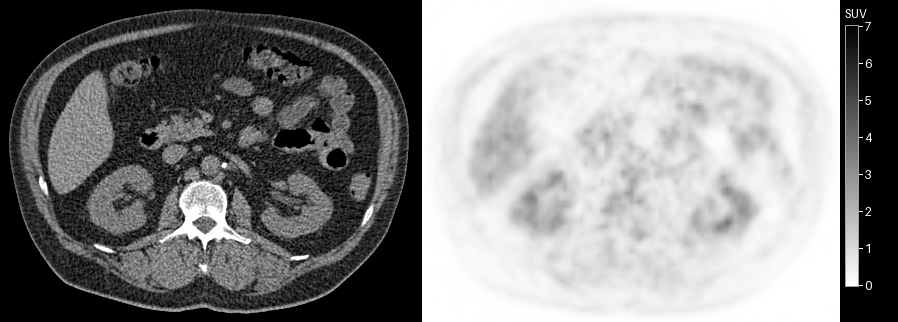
FDG PET/CT, axial slice; left: CT; right: PET, darker meaning more uptake.
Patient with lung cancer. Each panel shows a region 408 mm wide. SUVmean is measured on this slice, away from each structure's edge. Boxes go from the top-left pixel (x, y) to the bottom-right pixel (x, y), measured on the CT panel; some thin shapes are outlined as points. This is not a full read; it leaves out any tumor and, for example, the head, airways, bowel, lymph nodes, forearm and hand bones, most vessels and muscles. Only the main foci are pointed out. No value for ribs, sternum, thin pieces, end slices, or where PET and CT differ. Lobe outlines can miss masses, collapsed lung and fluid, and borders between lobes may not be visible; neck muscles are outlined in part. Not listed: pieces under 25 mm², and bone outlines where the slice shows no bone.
Abdomen.
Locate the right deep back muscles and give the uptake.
At (125, 242) to (199, 286); SUVmean 0.9.
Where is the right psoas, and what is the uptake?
At (160, 193) to (176, 226); SUVmean 0.7.
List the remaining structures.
Aorta: (200, 156) to (221, 175); SUVmean 1.5
Left deep back muscles: (211, 242) to (284, 289); SUVmean 0.8
Inferior vena cava: (162, 144) to (187, 163); SUVmean 1.3
Right ribs: (40, 179) to (47, 192) and (95, 244) to (109, 251)
Left psoas: (231, 191) to (249, 226); SUVmean 0.9
Left ribs: (363, 205) to (372, 222) and (293, 255) to (307, 259)
Liver: (48, 71) to (113, 193); SUVmean 1.8
Left kidney: (260, 174) to (332, 237); SUVmean 2.2
Right kidney: (88, 165) to (152, 233); SUVmean 2.1
Vertebra: (171, 181) to (249, 247); SUVmean 1.7
Pancreas: (166, 114) to (210, 141); SUVmean 1.4